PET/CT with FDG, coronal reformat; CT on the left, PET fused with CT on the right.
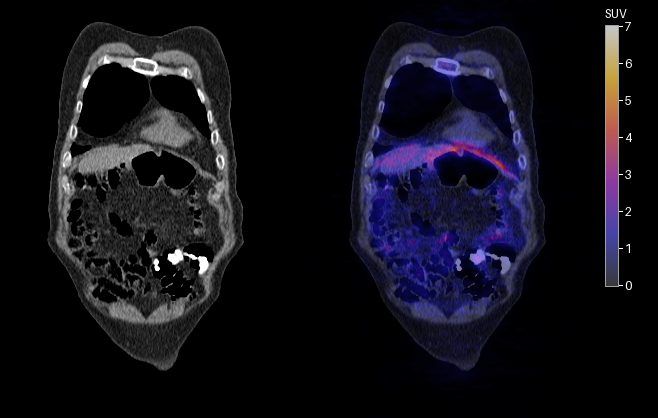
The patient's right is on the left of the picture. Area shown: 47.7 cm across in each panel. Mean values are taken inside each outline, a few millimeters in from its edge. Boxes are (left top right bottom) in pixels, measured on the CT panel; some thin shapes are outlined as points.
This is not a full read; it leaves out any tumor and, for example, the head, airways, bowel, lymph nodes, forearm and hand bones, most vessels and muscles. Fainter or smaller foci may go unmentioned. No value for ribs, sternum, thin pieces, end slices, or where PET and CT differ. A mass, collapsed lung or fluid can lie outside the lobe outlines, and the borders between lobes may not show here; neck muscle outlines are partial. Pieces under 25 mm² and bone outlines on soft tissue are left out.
The plane lies in the front part of the trunk.
The liver is at (77 144 152 173), SUVmean about 2.0. Right middle lobe (78 111 138 136) and (71 144 89 155): SUVmean about 0.1. Left upper lobe, (151 75 210 138), SUVmean about 0.3. The right upper lobe is at (81 64 147 115), SUVmean about 0.3. Stomach (125 150 195 188): SUVmean about 0.5; in or next to it: peak SUV 4.5 in this picture. The right ventricle is at (144 109 190 147), SUVmean about 0.9. Sternum at (131 58 158 74). Right ribs: (82 75 88 87) and (76 101 80 111) and (70 126 76 136) and (63 152 69 166). Left ribs: (186 69 191 76) and (198 90 204 102) and (208 111 211 123) and (211 131 217 143) and (217 154 223 166).